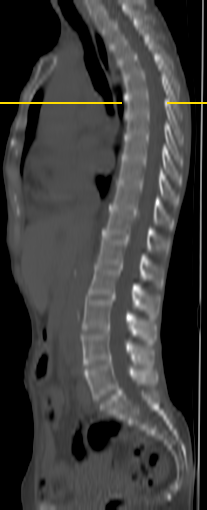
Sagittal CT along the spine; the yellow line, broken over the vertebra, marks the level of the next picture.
The slice is at T7.
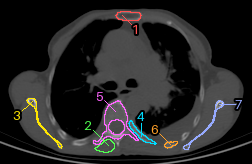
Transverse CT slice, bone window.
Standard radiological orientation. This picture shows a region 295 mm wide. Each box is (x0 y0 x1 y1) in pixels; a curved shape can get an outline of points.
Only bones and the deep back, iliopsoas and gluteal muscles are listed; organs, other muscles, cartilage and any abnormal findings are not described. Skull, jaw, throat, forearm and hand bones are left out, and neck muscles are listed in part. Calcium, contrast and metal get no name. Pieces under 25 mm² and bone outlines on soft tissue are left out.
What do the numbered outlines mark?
1: sternum
2: right deep back muscles
3: right scapula
4: left 7th rib
5: T7 vertebra
6: left 6th rib
7: left scapula
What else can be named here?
Part of T6: (115 139 120 144)
Left 2nd rib: (169 22 188 41)
Left 3rd rib: (200 83 203 101)
Left 4th rib: (194 111 200 126)
Left 5th rib: (181 130 189 140)
Right 3rd rib: (49 68 53 83)
Right 4th rib: (46 97 49 107)
Right 5th rib: (50 115 55 124)
Right 6th rib: (58 130 68 139)
Right 7th rib: (73 126 102 145)
Left deep back muscles: (121 138 143 149)